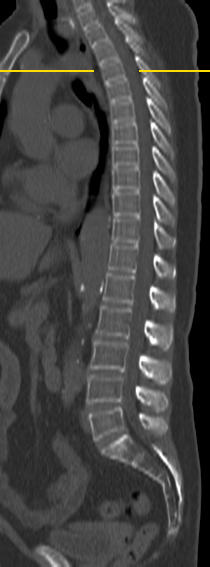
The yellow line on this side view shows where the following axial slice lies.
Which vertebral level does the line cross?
The line runs through the body of T4.
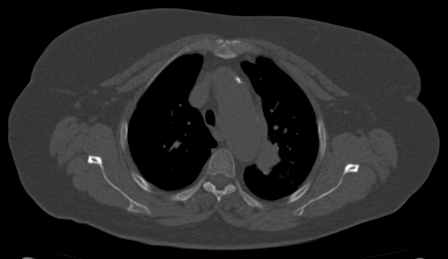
CT, axial slice, bone window.
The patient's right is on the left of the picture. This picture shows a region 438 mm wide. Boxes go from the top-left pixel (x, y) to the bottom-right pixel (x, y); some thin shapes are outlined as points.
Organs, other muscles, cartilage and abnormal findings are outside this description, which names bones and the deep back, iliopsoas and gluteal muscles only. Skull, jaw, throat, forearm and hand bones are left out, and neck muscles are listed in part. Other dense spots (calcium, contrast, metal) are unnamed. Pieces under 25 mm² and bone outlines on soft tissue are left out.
T4 vertebra at (207, 149) to (234, 178) and (204, 183) to (236, 199). Left 3rd rib at (318, 120) to (325, 159). Left 4th rib at (287, 185) to (308, 202). Left 5th rib at (235, 181) to (262, 207). Right 2nd rib: (146, 49) to (184, 87). The right 3rd rib is at (121, 122) to (126, 150). The right 4th rib is at (132, 172) to (151, 192). Right 5th rib: (171, 176) to (205, 199). Sternum at (215, 40) to (238, 57). The left scapula is at outline (349, 163) (358, 165) (356, 172) (346, 173) (339, 185) (332, 191) (310, 202) (301, 213) (296, 211) (308, 201) (334, 187) (338, 183) (345, 166). The right scapula is at outline (89, 155) (99, 156) (106, 177) (130, 198) (146, 205) (149, 210) (129, 210) (128, 200) (105, 179) (98, 165) (88, 162). The left deep back muscles are at (223, 194) to (249, 215). Right deep back muscles at (187, 193) to (214, 212).